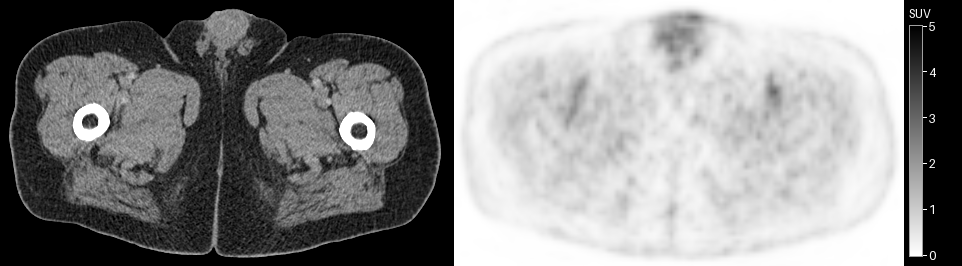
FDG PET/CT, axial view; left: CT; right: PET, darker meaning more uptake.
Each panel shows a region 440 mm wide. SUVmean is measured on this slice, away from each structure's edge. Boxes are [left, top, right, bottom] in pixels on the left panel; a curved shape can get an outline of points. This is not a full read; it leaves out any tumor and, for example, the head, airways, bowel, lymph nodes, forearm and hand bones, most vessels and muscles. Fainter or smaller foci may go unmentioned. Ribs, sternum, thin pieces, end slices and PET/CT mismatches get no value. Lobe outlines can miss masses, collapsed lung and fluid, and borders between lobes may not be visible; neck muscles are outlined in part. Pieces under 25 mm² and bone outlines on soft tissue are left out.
Level of the upper thighs, below the pelvic bones.
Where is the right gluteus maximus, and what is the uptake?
At [70, 165, 154, 217]; SUVmean about 0.7.
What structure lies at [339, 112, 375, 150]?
Left femur, SUVmean about 0.8.
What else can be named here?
Right femur: [73, 103, 109, 141]; SUVmean about 0.8
Left gluteus maximus: [282, 166, 378, 224]; SUVmean about 0.8